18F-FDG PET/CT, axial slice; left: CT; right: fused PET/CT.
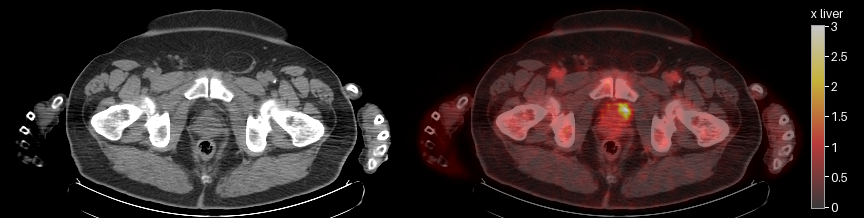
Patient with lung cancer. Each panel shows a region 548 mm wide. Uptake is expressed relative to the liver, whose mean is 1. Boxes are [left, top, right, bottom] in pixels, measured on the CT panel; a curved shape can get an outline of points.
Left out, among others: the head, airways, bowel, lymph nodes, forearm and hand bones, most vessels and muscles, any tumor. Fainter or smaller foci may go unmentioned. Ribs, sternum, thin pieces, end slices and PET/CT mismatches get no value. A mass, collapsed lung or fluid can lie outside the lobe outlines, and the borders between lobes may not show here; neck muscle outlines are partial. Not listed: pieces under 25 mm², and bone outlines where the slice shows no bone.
Pelvis.
| Structure | Location | Uptake |
|---|---|---|
| bladder | [209, 112, 214, 114] | - |
| left femoral artery | [268, 74, 273, 79] | - |
| right femoral artery | [145, 69, 151, 75] | - |
| left femoral vein | [258, 75, 265, 81] | - |
| left gluteus maximus | [219, 150, 314, 196] | about 0.3 x liver |
| right gluteus maximus | [103, 145, 189, 192] | about 0.3 x liver |
| left iliopsoas muscle | [279, 81, 299, 107] | about 0.2 x liver |
| right iliopsoas muscle | [120, 76, 141, 98] | about 0.3 x liver |
| left ischium | [246, 116, 270, 151] | about 0.8 x liver |
| left pubis | [210, 77, 232, 101] | about 0.6 x liver |
| right ischium | [147, 113, 168, 147] | about 0.9 x liver |
| right pubis | [184, 76, 207, 99] | about 0.9 x liver |
| coccyx or lowest sacrum | [202, 175, 208, 181] | - |
| left femur | [260, 100, 323, 146] | about 0.6 x liver |
| right femur | [91, 97, 155, 139] | about 0.7 x liver |